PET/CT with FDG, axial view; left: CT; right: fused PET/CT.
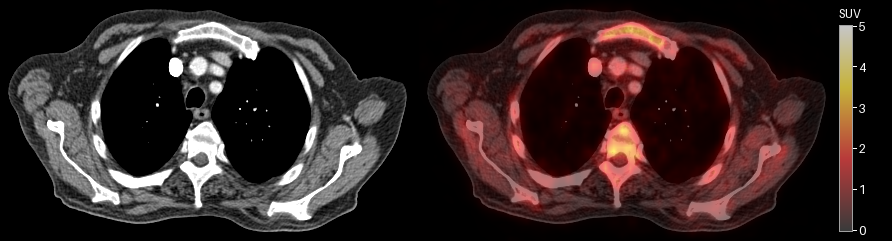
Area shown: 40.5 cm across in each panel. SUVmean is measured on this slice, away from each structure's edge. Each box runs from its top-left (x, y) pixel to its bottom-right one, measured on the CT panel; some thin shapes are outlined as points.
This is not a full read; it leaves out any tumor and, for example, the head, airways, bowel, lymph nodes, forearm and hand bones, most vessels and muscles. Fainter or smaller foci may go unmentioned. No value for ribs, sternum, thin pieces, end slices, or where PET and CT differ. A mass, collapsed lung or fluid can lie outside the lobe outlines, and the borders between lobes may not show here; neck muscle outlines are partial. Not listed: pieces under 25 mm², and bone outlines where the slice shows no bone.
The slice passes through the chest.
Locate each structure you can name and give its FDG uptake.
On this slice:
- Lower lobe of the left lung: (246, 176) to (265, 180)
- Upper lobe of the left lung: (212, 50) to (308, 177); mean SUV 0.4
- Upper lobe of the right lung: (102, 39) to (191, 174); mean SUV 0.3
- Left paraspinal muscles: (203, 176) to (233, 200); mean SUV 0.5
- Right paraspinal muscles: (162, 175) to (193, 202); mean SUV 0.4
- Left scapula: outline (355, 140) (360, 151) (343, 163) (334, 181) (311, 198) (307, 207) (309, 217) (300, 219) (286, 211) (269, 214) (272, 202) (297, 200) (325, 185) (338, 168) (341, 148); mean SUV 1.1
- Right scapula: outline (50, 120) (63, 123) (62, 148) (68, 158) (100, 185) (116, 192) (118, 202) (93, 200) (94, 190) (90, 181) (62, 154) (61, 137) (48, 127); mean SUV 1.1
- Sternum: (179, 22) to (247, 51)
- Vertebrae (parts of two levels): (191, 122) to (219, 141) and outline (189, 139) (215, 146) (213, 157) (222, 170) (209, 175) (199, 187) (201, 206) (196, 206) (196, 187) (180, 166) (190, 161) (196, 167) (204, 167) (209, 158) (204, 151) (188, 158); mean SUV 2.0
- Right ribs: (117, 38) to (139, 65) and (92, 101) to (99, 123) and (94, 136) to (105, 157) and (181, 143) to (185, 152) and (111, 169) to (171, 186)
- Left ribs: (294, 62) to (312, 101) and (305, 127) to (315, 152) and (218, 145) to (226, 161) and (279, 164) to (301, 185)